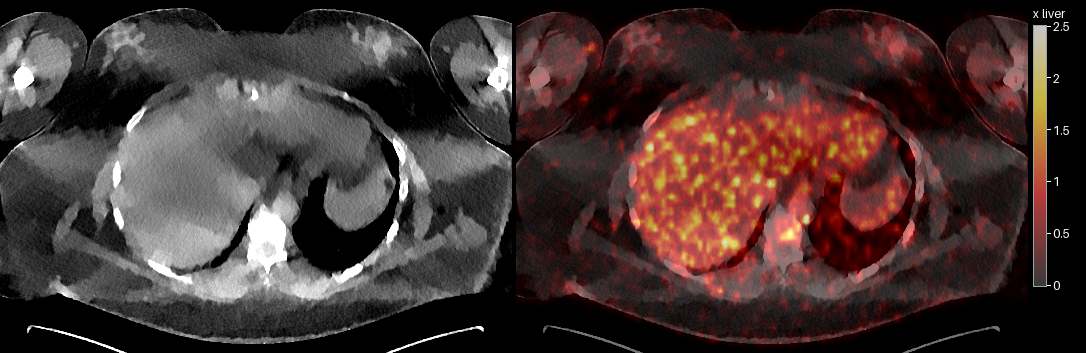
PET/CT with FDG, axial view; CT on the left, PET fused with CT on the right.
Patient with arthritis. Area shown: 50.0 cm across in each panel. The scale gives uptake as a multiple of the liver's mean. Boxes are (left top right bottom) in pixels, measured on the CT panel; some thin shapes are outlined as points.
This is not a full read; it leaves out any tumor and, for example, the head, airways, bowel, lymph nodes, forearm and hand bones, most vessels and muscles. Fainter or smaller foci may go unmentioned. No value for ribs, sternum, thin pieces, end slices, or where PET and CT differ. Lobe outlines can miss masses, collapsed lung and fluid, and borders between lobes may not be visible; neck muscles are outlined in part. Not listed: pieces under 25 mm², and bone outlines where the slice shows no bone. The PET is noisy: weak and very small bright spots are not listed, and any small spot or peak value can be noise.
Level of the lung bases and upper abdomen.
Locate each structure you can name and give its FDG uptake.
The liver is at (126 99 274 267) and (279 125 298 142), mean uptake on this slice 1.0 times the whole liver's mean. Left lower lobe, (293 179 400 269) and (393 164 398 177), mean uptake 0.5 times the liver's. Right lower lobe at (213 216 246 263). Left upper lobe at (384 136 398 163). The spleen is at (326 178 386 229), mean uptake 0.7 times the liver's. Myocardium: (314 119 368 167). Left ventricle: (346 126 362 141). The right ventricle is at (292 100 344 135), mean uptake 0.8 times the liver's. Aorta, (272 192 297 218), mean uptake 0.8 times the liver's. Inferior vena cava at (251 177 259 185). The left deep back muscles are at (274 265 320 295), mean uptake 0.2 times the liver's. Right deep back muscles (203 265 262 298): mean uptake 0.3 times the liver's. Left humerus, (488 67 507 89), mean uptake 0.4 times the liver's. Right humerus (14 64 33 88): mean uptake 0.4 times the liver's. The vertebrae (parts of two levels) are at (249 208 284 244) and (249 248 255 254) and (278 250 284 255) and (247 253 286 272). Right ribs at (126 110 143 132) and (114 163 119 184) and (114 210 123 230) and (149 260 191 282). The left ribs are at (343 93 350 101) and (394 140 405 164) and (400 182 407 201) and (386 222 397 244) and (332 265 360 281).